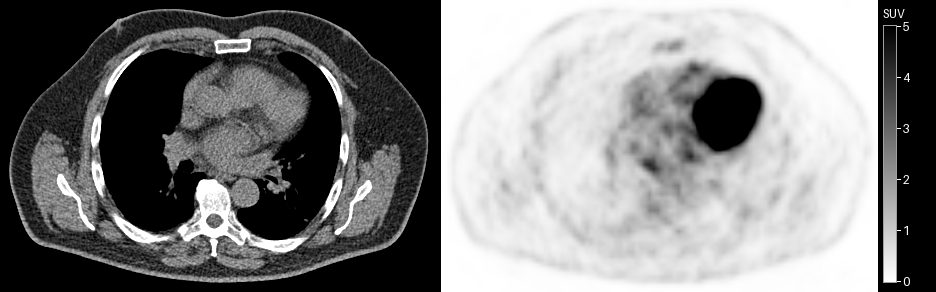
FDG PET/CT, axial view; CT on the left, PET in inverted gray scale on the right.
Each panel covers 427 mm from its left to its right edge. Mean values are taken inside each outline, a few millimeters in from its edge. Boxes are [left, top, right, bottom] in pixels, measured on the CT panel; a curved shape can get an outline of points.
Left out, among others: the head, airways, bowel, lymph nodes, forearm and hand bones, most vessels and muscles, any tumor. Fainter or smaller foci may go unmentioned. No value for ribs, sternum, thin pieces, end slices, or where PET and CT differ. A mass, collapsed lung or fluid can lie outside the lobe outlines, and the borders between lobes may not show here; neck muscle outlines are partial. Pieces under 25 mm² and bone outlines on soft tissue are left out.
The slice passes through the chest.
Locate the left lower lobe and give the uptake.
At [239, 175, 327, 239]; SUVmean 0.8.
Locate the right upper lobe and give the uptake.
Outline 160,50 201,56 210,62 196,69 185,81 181,99 166,99 148,108 138,103 125,104 118,121 122,145 131,152 162,155 165,162 109,188 103,174 100,133 112,90 134,61; SUVmean 0.4.
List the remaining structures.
Main pulmonary artery: [220, 66, 279, 105]; SUVmean 2.6
Right scapula: outline 58,175 63,176 71,190 79,198 82,213 92,228 82,220 76,200 64,194 59,188
Right ribs: [105, 52, 139, 95] and [91, 116, 99, 148] and [92, 163, 104, 196] and outline 116,217 143,232 168,237 168,239 152,242 132,239 117,223 and [179, 226, 187, 233]
Sternum: [214, 38, 251, 52]
Pulmonary artery: [166, 146, 190, 163]; SUVmean 1.5
Left upper lobe: [276, 53, 339, 192]; SUVmean 0.9
Right deep back muscles: [171, 237, 208, 257]; SUVmean 0.9
Left ribs: [320, 67, 341, 105] and [340, 135, 347, 165] and [322, 181, 341, 219] and [231, 214, 238, 226] and outline 240,227 247,232 251,240 254,237 268,241 299,238 301,242 285,251 263,248 253,245 251,240 241,233
Myocardium: [254, 87, 309, 139]; above SUV 5, the top of the scale
Vertebrae (parts of two levels): [182, 180, 244, 243] and [211, 240, 216, 254]; SUVmean 1.5
Right atrium: [182, 76, 201, 108]
Left atrium: [203, 127, 253, 166]; SUVmean 2.1
Aorta: [196, 86, 230, 115] and [231, 178, 259, 206]; SUVmean 1.9
Right lower lobe: [109, 164, 204, 231]; SUVmean 0.7
Right middle lobe: [119, 98, 181, 154]
Left deep back muscles: [219, 238, 253, 259]; SUVmean 0.7
Left scapula: outline 366,181 370,182 370,190 353,205 349,222 337,233 336,230 348,219 350,204 358,189